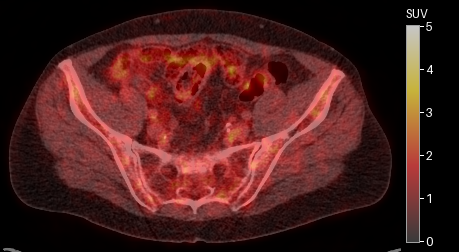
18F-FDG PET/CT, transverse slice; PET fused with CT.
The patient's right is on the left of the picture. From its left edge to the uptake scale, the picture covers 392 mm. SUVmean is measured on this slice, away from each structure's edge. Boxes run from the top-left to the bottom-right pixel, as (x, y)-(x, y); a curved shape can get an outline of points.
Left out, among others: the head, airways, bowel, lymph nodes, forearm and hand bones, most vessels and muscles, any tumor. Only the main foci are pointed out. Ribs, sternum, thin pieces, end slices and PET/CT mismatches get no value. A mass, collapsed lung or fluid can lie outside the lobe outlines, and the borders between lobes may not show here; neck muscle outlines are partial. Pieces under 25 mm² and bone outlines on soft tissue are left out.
Pelvic level.
Left iliac artery at (242, 110)-(250, 120). The right iliac artery is at (148, 109)-(157, 118). Left iliac vein, (231, 122)-(249, 138), SUVmean about 1.9. Right iliac vein: (147, 122)-(164, 138). Left deep back muscles, (201, 204)-(226, 218), SUVmean about 1.1. Right deep back muscles, (161, 204)-(189, 218), SUVmean about 1.0. The left gluteus maximus is at outline (328, 162) (337, 162) (341, 169) (329, 182) (293, 195) (266, 211) (257, 214) (248, 211) (273, 187), SUVmean about 0.7. Right gluteus maximus outline (61, 159) (75, 162) (107, 179) (127, 193) (137, 209) (127, 211) (103, 195) (71, 185) (54, 171) (54, 162): SUVmean about 0.8. Left gluteus medius outline (351, 99) (357, 99) (361, 107) (354, 145) (311, 161) (270, 182) (274, 169) (285, 158) (329, 132) (341, 120): SUVmean about 1.1. Right gluteus medius outline (42, 93) (47, 93) (56, 115) (73, 132) (112, 159) (115, 175) (105, 174) (76, 158) (56, 154) (45, 145) (37, 121) (37, 99): SUVmean about 0.9. Left gluteus minimus, outline (341, 82) (349, 89) (349, 97) (337, 120) (314, 140) (291, 148) (296, 138) (317, 126) (325, 117) (333, 93), SUVmean about 1.0. Right gluteus minimus, outline (56, 78) (63, 79) (69, 108) (101, 139) (103, 145) (68, 125) (59, 115) (53, 100), SUVmean about 1.0. The left iliopsoas is at (253, 72)-(327, 134), SUVmean about 1.0. Right iliopsoas (81, 75)-(146, 134): SUVmean about 1.1. Left ilium outline (333, 69) (344, 75) (330, 96) (324, 117) (284, 147) (255, 197) (234, 211) (234, 203) (250, 182) (250, 166) (258, 151) (258, 142) (280, 132) (300, 116): SUVmean about 1.7. Right ilium, outline (65, 59) (72, 62) (93, 111) (133, 142) (130, 149) (137, 158) (141, 183) (149, 195) (146, 205) (150, 209) (131, 194) (107, 142) (71, 109) (67, 76) (59, 68), SUVmean about 1.7. The sacrum is at (133, 142)-(257, 214), SUVmean about 1.5.